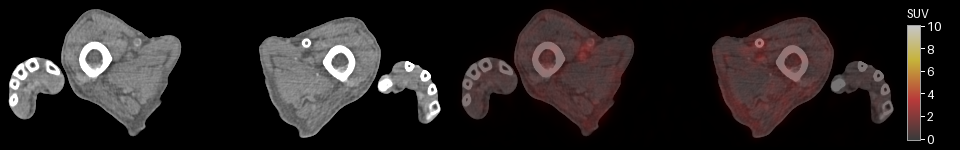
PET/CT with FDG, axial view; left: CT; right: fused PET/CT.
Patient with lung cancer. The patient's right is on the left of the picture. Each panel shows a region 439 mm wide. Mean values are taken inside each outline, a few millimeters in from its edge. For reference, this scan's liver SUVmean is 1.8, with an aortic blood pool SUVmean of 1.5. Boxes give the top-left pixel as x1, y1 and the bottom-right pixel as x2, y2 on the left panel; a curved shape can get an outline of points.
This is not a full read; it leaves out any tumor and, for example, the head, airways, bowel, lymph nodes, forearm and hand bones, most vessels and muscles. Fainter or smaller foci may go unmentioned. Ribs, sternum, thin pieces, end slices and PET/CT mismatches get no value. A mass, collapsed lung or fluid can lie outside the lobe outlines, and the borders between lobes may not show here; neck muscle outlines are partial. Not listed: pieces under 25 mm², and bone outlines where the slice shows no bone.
Level of the upper thighs, below the pelvic bones.
| Structure | Location | Uptake |
|---|---|---|
| left gluteus maximus | x1=331 y1=94 x2=341 y2=100 | - |
| left femur | x1=323 y1=45 x2=354 y2=80 | SUVmean about 1.0 |
| right femur | x1=79 y1=41 x2=111 y2=78 | SUVmean about 0.9 |